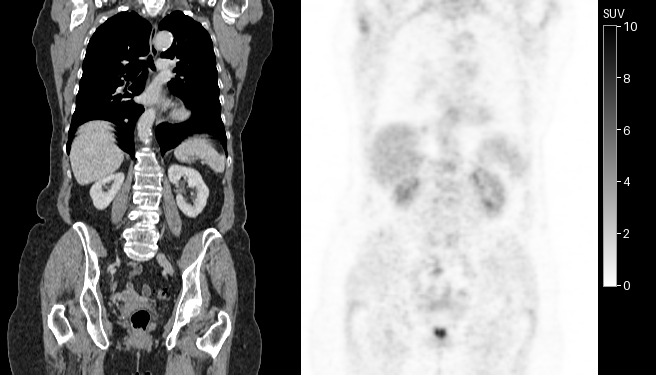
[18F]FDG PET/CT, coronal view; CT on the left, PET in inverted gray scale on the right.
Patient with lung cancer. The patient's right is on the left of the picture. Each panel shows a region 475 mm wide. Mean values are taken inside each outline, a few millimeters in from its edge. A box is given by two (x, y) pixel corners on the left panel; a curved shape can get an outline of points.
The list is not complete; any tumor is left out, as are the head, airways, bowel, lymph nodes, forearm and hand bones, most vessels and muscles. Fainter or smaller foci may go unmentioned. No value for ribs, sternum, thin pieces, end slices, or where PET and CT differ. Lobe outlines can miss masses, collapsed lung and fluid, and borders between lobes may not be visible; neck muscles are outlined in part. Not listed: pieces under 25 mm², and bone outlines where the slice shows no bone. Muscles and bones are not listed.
The plane lies in the middle of the trunk.
| Structure | Location | Uptake |
|---|---|---|
| left kidney | (168, 165)-(208, 216) | SUVmean about 2.5, similar to the liver |
| right kidney | (89, 172)-(123, 209) | SUVmean about 3.0, above the liver |
| liver | (70, 120)-(123, 185) | SUVmean about 2.3 |
| left lower lobe | (156, 96)-(226, 156) | SUVmean about 0.4, well below the liver |
| right lower lobe | (66, 79)-(142, 156) and (129, 71)-(144, 95) and (124, 75)-(130, 78) | SUVmean about 0.4, well below the liver |
| left upper lobe | (159, 11)-(217, 98) | SUVmean about 0.4, well below the liver |
| right upper lobe | (79, 11)-(150, 85) | SUVmean about 0.4, well below the liver |
| spleen | (173, 137)-(224, 171) | SUVmean about 1.9, below the liver |
| myocardium | (171, 105)-(189, 121) | SUVmean about 1.9, below the liver |
| left atrium | (140, 84)-(161, 104) | SUVmean about 1.0, below the liver |
| aorta | (137, 109)-(154, 145) and (156, 32)-(172, 48) | SUVmean about 1.6, below the liver |
| left iliac vein | (156, 251)-(173, 275) | SUVmean about 1.4, below the liver |
| pulmonary artery | (156, 60)-(169, 70) | SUVmean about 1.7, below the liver |
Increased uptake in or close to the left kidney lies at (173, 174)-(175, 177) and (184, 202)-(190, 207); brightest of these: peak SUV 4.9 in this picture. Increased uptake in or close to the right kidney lies at (101, 187)-(107, 198) and (112, 182)-(115, 186); highest among them: peak SUV 4.7 in this picture.
There is a focus of increased uptake at the level of the chest, 14 cm right of the midline (peak SUV 3.8 in this picture), at (60, 26)-(65, 31).
Further areas of uptake in the abdomen or pelvis: (133, 328)-(144, 338); peak SUV 8.2 in this picture.